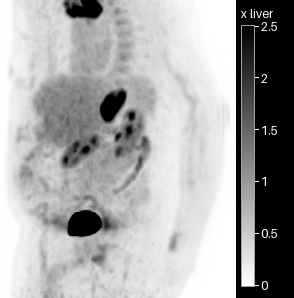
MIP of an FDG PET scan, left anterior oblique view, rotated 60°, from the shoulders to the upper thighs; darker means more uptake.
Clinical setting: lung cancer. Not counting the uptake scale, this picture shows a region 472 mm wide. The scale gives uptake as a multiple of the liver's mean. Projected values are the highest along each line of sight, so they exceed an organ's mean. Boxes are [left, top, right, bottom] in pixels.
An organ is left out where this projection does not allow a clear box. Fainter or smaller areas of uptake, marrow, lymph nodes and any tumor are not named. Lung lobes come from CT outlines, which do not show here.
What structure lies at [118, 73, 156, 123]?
Spleen, projected value about 0.8 x the liver's mean.
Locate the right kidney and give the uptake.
At [53, 135, 102, 175]; peak above 2.5 times the liver's mean, the top of the scale.
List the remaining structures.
Left kidney: [104, 109, 147, 168]; peak above 2.5 times the liver's mean, the top of the scale
Liver: [34, 74, 117, 153]; projected value about 1.2 x the liver's mean
Urinary bladder: [62, 209, 105, 238]; peak above 2.5 times the liver's mean, the top of the scale
Increased uptake in the right lung field, in or next to the right upper lobe covers [62, 0, 103, 23] (peak above 2.5 times the liver's mean, the top of the scale).
There is also increased uptake at [99, 89, 126, 123] on this projection (peak above 2.5 times the liver's mean, the top of the scale).